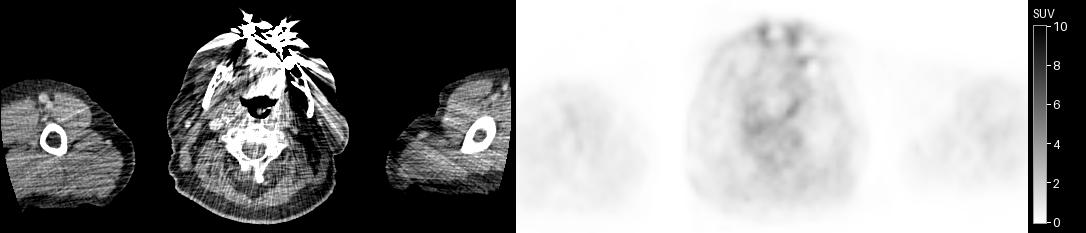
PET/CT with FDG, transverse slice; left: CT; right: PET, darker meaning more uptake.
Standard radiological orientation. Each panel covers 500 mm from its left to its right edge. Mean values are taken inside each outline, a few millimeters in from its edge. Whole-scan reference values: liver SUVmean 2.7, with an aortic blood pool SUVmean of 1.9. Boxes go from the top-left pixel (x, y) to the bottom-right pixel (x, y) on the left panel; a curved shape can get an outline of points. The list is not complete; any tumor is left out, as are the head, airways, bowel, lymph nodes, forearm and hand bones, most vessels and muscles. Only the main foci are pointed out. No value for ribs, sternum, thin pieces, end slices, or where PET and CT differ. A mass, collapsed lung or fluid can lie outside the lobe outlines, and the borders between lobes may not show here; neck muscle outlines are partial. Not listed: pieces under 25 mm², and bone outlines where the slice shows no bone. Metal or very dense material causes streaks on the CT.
Level of the upper cervical spine.
| Structure | Location | Uptake |
|---|---|---|
| left humerus | (461, 116) to (495, 154) | SUVmean about 1.2 |
| right humerus | (40, 124) to (66, 155) | SUVmean about 0.9 |
| cervical vertebra | (221, 124) to (285, 181) | SUVmean about 2.5 |
Focal uptake at the level of the upper neck, over 4 cm in front of the spine, at (274, 32) to (279, 43): peak SUV 4.3 in this picture.